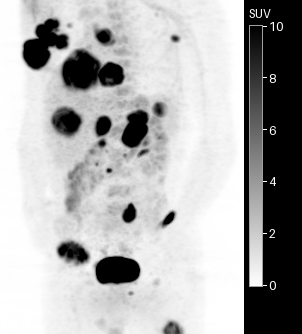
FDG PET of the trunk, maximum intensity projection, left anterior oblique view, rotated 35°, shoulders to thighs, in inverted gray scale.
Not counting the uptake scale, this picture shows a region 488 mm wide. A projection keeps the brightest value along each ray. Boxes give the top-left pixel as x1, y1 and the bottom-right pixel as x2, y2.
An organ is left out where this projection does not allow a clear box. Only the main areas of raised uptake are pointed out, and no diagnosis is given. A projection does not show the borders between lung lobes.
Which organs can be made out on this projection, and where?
[{"structure": "liver", "location": "x1=43 y1=82 x2=129 y2=170", "uptake": "projected value about SUV 2.1"}, {"structure": "left kidney", "location": "x1=128 y1=112 x2=172 y2=179", "uptake": "peak over SUV 10, where the scale ends"}, {"structure": "right kidney", "location": "x1=73 y1=123 x2=113 y2=188", "uptake": "peak over SUV 10, where the scale ends"}]
An area of increased uptake lies at the level of the chest, 18 cm right of the midline, covering x1=20 y1=16 x2=70 y2=71; peak over SUV 10, where the scale ends. Focal uptake in the chest, left of the midline, at x1=98 y1=61 x2=124 y2=87: peak over SUV 10, where the scale ends. Increased uptake in the chest, right of the midline covers x1=56 y1=48 x2=102 y2=92 (peak over SUV 10, where the scale ends). There is a focus of increased uptake over the right deep back muscles (peak over SUV 10, where the scale ends), at x1=120 y1=202 x2=137 y2=223. Focal uptake in the chest, right of the midline, at x1=91 y1=23 x2=115 y2=47: peak over SUV 10, where the scale ends. Increased uptake over the right hip bone covers x1=56 y1=240 x2=90 y2=265 (peak over SUV 10, where the scale ends).
Further increased uptake at x1=157 y1=210 x2=176 y2=228 and x1=67 y1=162 x2=84 y2=184 (highest among them: peak over SUV 10, where the scale ends) lies outside the named organs, though on this projection it may overlap them. There is also increased uptake at x1=93 y1=255 x2=141 y2=285, x1=119 y1=108 x2=150 y2=149, x1=50 y1=107 x2=82 y2=137 and x1=65 y1=176 x2=80 y2=212 on this projection (highest among them: peak over SUV 10, where the scale ends).